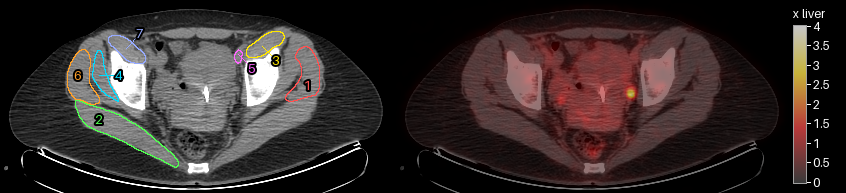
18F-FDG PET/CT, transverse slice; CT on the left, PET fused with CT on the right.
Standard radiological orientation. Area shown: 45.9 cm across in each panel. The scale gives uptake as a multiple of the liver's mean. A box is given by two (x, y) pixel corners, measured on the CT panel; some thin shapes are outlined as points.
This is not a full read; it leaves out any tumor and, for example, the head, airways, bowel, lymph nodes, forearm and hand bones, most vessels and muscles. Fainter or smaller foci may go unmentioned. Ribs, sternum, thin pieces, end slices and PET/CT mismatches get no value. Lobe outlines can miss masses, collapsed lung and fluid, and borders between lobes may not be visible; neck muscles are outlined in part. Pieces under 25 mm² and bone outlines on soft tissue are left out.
The slice passes through the pelvis.
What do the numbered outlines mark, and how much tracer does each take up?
1: left gluteus medius, mean uptake 0.2 times the liver's
2: right gluteus maximus, mean uptake 0.3 times the liver's
3: left iliopsoas, mean uptake 0.3 times the liver's
4: right gluteus minimus, mean uptake 0.3 times the liver's
5: left external iliac or femoral vein
6: right gluteus medius, mean uptake 0.3 times the liver's
7: right iliopsoas, mean uptake 0.4 times the liver's
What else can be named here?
Left external iliac or femoral artery: (239, 44)-(246, 51)
Right external iliac or femoral artery: (145, 47)-(151, 54)
Right external iliac or femoral vein: (149, 53)-(155, 67)
Left gluteus maximus: outline (312, 96) (315, 96) (314, 108) (306, 119) (276, 133) (240, 158) (229, 161) (221, 159) (236, 137) (256, 120) (290, 102); mean uptake 0.3 times the liver's
Left gluteus minimus: (274, 46)-(296, 96); mean uptake 0.2 times the liver's
Left ilium and acetabulum: (245, 49)-(278, 105); mean uptake 0.5 times the liver's
Right ilium and acetabulum: (111, 52)-(145, 109); mean uptake 0.6 times the liver's
Coccyx or lowest sacrum: (188, 164)-(207, 172)
There is also increased uptake at (231, 89)-(238, 97) (peak uptake 3.4 times the liver's mean), outside the named organs.